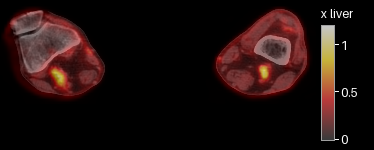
PET/CT with FDG, transverse slice; PET fused with CT.
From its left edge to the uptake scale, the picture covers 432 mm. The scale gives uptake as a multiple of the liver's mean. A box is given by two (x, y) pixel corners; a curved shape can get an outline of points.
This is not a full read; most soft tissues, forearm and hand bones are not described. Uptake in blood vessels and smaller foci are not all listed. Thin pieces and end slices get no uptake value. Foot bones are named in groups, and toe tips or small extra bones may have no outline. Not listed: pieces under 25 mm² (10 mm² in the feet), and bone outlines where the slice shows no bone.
Thighs.
Structures:
- Left femur: (254, 35)-(290, 64); mean uptake 0.1 times the liver's
- Right femur: (21, 23)-(80, 72); mean uptake 0.1 times the liver's
- Right patella: (14, 11)-(41, 33); mean uptake 0.1 times the liver's